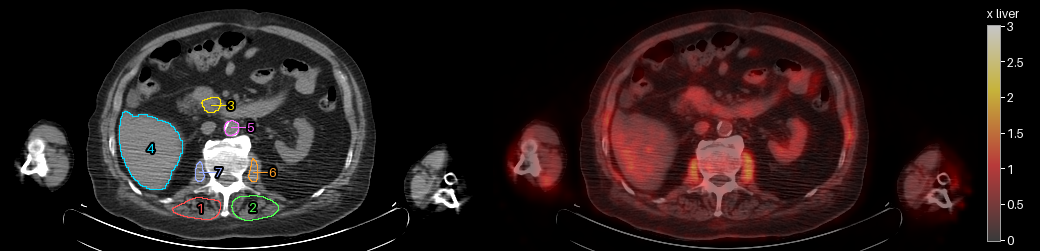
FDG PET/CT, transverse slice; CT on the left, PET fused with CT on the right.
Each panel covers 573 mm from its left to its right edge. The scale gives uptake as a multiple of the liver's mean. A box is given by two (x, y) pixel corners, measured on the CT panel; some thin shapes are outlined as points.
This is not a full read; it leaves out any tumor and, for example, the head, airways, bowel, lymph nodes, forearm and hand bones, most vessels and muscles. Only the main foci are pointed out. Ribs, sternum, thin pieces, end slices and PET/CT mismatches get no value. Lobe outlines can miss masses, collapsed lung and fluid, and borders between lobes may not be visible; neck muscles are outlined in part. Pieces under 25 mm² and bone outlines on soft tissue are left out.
Abdomen.
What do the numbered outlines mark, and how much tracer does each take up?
1: right paraspinal muscles, about 0.4 x liver
2: left paraspinal muscles, about 0.3 x liver
3: pancreas
4: liver, mean uptake on this slice 0.7 times the whole liver's mean
5: aorta
6: left psoas muscle
7: right psoas muscle
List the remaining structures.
Left kidney: (275, 118)-(314, 162); about 0.9 x liver
IVC: (201, 121)-(215, 134)
Vertebra: (195, 148)-(252, 215); about 0.9 x liver
Right ribs: (109, 138)-(114, 154) and (129, 181)-(140, 194) and (161, 199)-(172, 203)
Left ribs: (346, 151)-(352, 166) and (313, 189)-(323, 197)